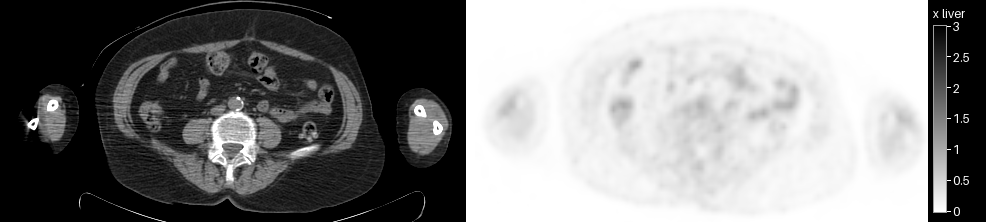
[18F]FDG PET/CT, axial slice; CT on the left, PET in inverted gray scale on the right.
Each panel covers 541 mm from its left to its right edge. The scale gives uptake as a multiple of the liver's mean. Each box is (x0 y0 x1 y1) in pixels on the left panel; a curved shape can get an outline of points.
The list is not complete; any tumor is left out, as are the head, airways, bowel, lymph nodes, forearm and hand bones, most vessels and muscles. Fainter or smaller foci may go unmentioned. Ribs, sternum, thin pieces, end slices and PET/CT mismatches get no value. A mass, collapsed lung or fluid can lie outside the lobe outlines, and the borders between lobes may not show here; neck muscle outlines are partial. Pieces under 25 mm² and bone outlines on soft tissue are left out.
Level of the iliac crests.
Aorta at (228 96 242 109). The IVC is at (211 105 225 114). Left paraspinal muscles, (236 160 283 193), about 0.3 x liver. Right paraspinal muscles (177 157 223 191): about 0.3 x liver. Left psoas muscle (258 118 279 146): about 0.3 x liver. The right psoas muscle is at (184 119 209 143), about 0.3 x liver. Left iliac bone at (292 146 316 155). Vertebrae (parts of two levels) (208 114 255 160) and outline 218,155 223,156 228,165 232,165 238,158 243,156 249,162 234,167 231,170 232,180 228,181 226,179 227,169 219,162 213,161: about 0.4 x liver.